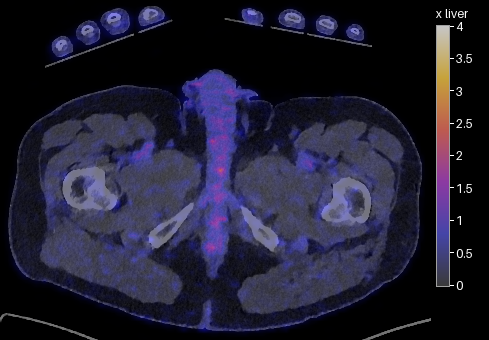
PET/CT with FDG, transverse slice; fused image.
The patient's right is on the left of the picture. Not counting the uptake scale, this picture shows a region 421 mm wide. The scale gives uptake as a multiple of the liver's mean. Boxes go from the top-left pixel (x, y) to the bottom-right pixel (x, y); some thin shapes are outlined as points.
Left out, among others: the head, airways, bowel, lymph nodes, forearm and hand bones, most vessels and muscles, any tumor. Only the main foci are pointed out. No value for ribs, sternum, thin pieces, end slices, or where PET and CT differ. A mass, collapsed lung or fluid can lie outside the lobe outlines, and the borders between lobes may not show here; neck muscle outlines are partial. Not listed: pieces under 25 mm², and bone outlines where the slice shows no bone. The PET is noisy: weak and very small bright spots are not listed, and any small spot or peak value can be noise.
The slice passes through the pelvis.
[{"structure": "left gluteus maximus", "location": "(244, 240) to (377, 310)", "uptake": "about 0.2 x liver"}, {"structure": "right gluteus maximus", "location": "(47, 220) to (177, 300)", "uptake": "about 0.2 x liver"}, {"structure": "left ischiopubic ramus and ischium", "location": "outline (240, 207) (249, 210) (257, 221) (275, 233) (278, 244) (273, 251) (254, 237)", "uptake": "about 0.2 x liver"}, {"structure": "right ischiopubic ramus and ischium", "location": "outline (190, 204) (192, 208) (181, 225) (164, 243) (154, 248) (148, 241) (151, 230)", "uptake": "about 0.2 x liver"}, {"structure": "left femur", "location": "(322, 176) to (372, 223)", "uptake": "about 0.3 x liver"}, {"structure": "right femur", "location": "(62, 166) to (115, 211)", "uptake": "about 0.3 x liver"}]